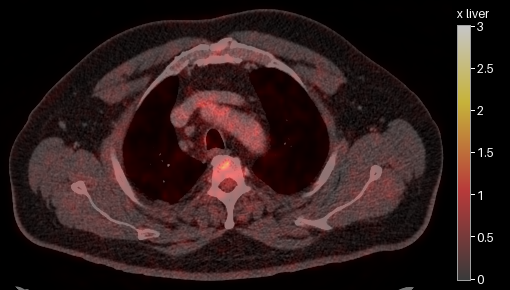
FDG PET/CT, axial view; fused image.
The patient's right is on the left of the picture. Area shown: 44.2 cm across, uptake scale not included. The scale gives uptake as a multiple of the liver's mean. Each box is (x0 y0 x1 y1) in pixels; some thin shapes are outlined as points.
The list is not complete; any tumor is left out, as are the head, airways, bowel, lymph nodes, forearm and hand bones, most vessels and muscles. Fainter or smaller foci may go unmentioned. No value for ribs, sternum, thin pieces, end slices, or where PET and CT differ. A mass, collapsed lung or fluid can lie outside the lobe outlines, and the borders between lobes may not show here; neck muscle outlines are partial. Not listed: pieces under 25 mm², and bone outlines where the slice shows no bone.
Chest.
Structures:
- Upper lobe of the left lung: (253 69 327 193); about 0.2 x liver
- Upper lobe of the right lung: (125 79 206 202); about 0.2 x liver
- Aorta: (214 109 264 150); about 0.6 x liver
- Left paraspinal muscles: (236 195 266 224); about 0.4 x liver
- Right paraspinal muscles: (190 199 224 228); about 0.3 x liver
- Left scapula: outline 373,166 380,168 380,175 367,185 358,198 328,218 330,228 295,223 298,217 309,220 322,218 352,200 365,185
- Right scapula: outline 78,181 84,183 93,203 112,219 129,224 136,229 155,230 158,234 156,236 139,238 137,232 132,227 109,219 92,205 86,195 72,189 72,184
- Sternum: (199 38 238 65)
- Vertebra: (209 155 249 227); about 0.9 x liver
- Right ribs: (137 66 172 105) and (113 157 139 204)
- Left ribs: (267 54 304 87) and (304 155 333 196)